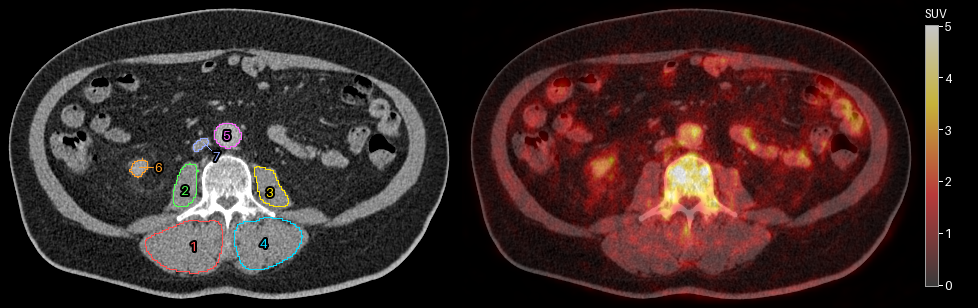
18F-FDG PET/CT, transverse slice; CT on the left, PET fused with CT on the right.
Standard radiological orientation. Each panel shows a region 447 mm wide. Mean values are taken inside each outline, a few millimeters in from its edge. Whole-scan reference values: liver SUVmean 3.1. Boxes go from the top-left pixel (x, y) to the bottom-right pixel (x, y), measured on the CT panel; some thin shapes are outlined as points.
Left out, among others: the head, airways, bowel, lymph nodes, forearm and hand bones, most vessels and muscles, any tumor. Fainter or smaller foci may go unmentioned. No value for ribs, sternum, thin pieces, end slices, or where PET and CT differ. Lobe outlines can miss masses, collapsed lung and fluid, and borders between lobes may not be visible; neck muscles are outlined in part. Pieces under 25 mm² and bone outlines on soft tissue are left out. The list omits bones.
Abdomen.
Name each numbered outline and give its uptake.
1: right deep back muscles, SUVmean 1.0
2: right psoas, SUVmean 1.2
3: left psoas, SUVmean 1.5
4: left deep back muscles, SUVmean 0.9
5: aorta, SUVmean 2.6, below the liver
6: right kidney
7: inferior vena cava